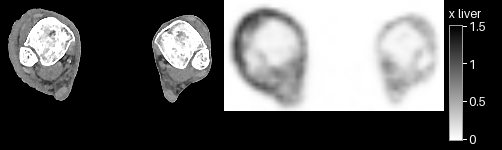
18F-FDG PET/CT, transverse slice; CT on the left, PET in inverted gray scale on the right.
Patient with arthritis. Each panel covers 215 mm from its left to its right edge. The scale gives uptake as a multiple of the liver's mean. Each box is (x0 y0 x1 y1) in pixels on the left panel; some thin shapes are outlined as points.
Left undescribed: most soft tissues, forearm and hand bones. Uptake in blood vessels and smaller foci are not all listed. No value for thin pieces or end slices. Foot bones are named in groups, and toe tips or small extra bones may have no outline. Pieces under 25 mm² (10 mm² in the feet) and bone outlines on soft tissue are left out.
The slice passes through the lower legs.
[{"structure": "left fibula", "location": "(191 47 210 68)", "uptake": "mean uptake 0.1 times the liver's"}, {"structure": "right fibula", "location": "(19 44 38 66)", "uptake": "mean uptake 0.2 times the liver's"}, {"structure": "left tibia", "location": "(155 20 205 68)", "uptake": "mean uptake 0.1 times the liver's"}, {"structure": "right tibia", "location": "(25 17 74 65)", "uptake": "mean uptake 0.1 times the liver's"}]
An area of increased uptake lies in the right lower leg, next to the right tibia, covering (10 10 56 74); peak uptake 1.2 times the liver's mean. There is a focus of increased uptake in the right lower leg, next to the right tibia (peak uptake 0.9 times the liver's mean), at (59 18 66 23). A blood vessel, other physiologic uptake, inflammation or a lesion can look like this.